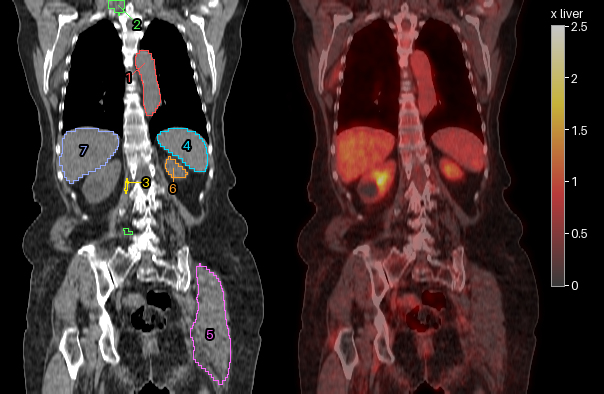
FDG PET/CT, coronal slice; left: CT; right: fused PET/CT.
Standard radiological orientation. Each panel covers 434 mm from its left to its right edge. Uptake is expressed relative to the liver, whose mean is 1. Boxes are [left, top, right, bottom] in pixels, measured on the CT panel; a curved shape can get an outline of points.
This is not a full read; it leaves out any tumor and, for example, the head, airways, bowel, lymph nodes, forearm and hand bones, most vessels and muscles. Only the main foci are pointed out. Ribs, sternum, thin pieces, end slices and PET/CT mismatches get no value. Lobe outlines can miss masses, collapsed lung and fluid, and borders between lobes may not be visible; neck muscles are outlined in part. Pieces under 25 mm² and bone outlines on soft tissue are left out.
The plane lies in the back part of the trunk.
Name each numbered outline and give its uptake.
1: aorta, mean uptake 0.7 times the liver's
2: right deep back muscles, mean uptake 0.3 times the liver's
3: right psoas
4: spleen, mean uptake 0.7 times the liver's
5: left gluteus maximus, mean uptake 0.2 times the liver's
6: left kidney, mean uptake 1.1 times the liver's
7: liver, here 1.0 times the whole liver's mean
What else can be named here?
Right kidney: [82, 159, 120, 202]; mean uptake 0.9 times the liver's
Left lower lobe: [149, 53, 207, 140]; mean uptake 0.2 times the liver's
Right lower lobe: [62, 41, 122, 137]; mean uptake 0.2 times the liver's
Left upper lobe: [141, 19, 188, 62]; mean uptake 0.2 times the liver's
Right upper lobe: [68, 22, 118, 87]; mean uptake 0.2 times the liver's
Left deep back muscles: [157, 200, 184, 246] and [134, 0, 150, 15]; mean uptake 0.2 times the liver's
Left gluteus medius: [190, 256, 194, 265]
Right gluteus medius: [56, 256, 92, 330]; mean uptake 0.2 times the liver's
Left ilium: [178, 247, 189, 290]; mean uptake 0.4 times the liver's
Right ilium and ischium: outline 89,244 93,247 96,259 103,260 107,266 113,285 112,290 104,300 103,309 107,313 113,331 113,346 118,356 118,362 115,365 103,359 99,343 102,334 99,324 102,310 97,299 96,278 88,260 85,259 84,255 79,255 78,252 81,247 88,247; mean uptake 0.3 times the liver's
Sacrum: [108, 247, 140, 287] and outline 152,256 156,256 157,260 163,260 167,266 174,266 178,275 178,287 168,284 167,280 158,280 157,277 150,277 147,280 148,274 145,277 137,277 138,269 154,269 157,277 162,277 166,266 157,265; mean uptake 0.4 times the liver's
Right femur: [60, 328, 82, 380]; mean uptake 0.1 times the liver's
Left humerus: [209, 0, 217, 8]
Left scapula: outline 202,6 205,6 206,9 206,12 202,13 203,30 207,43 214,53 215,87 213,93 212,72 209,65 207,47 204,43 201,28 190,18 190,16 199,16
Right scapula: outline 61,13 62,16 77,16 77,18 67,21 58,31 45,93 45,56 55,43
Vertebrae (parts of 15 levels): [126, 3, 132, 15] and [109, 9, 114, 18] and [119, 13, 140, 21] and [121, 19, 141, 37] and [122, 38, 137, 52] and [124, 50, 133, 65] and [129, 88, 132, 90] and [127, 94, 136, 99] and [125, 97, 141, 112] and [124, 113, 146, 127] and [125, 128, 148, 146] and [125, 147, 151, 165] and [149, 163, 154, 177] and [130, 166, 135, 177] and [130, 181, 163, 212] and [133, 200, 137, 212] and [157, 200, 161, 209] and [137, 206, 156, 227] and [119, 210, 124, 215] and [132, 219, 136, 224] and [133, 225, 158, 243] and [133, 241, 161, 255]; mean uptake 0.6 times the liver's
Right ribs: [91, 16, 101, 21] and [114, 22, 119, 27] and [72, 38, 76, 46] and [66, 56, 69, 65] and [64, 72, 67, 80] and [62, 88, 65, 96] and [59, 103, 63, 112] and [59, 122, 61, 130] and [56, 144, 58, 152] and [58, 172, 61, 180] and [83, 216, 86, 218]
Left ribs: [144, 22, 148, 24] and [178, 25, 184, 30] and [140, 31, 141, 37] and [187, 44, 191, 49] and [190, 59, 195, 68] and [193, 72, 197, 80] and [197, 88, 200, 96] and [202, 103, 205, 112] and [207, 122, 209, 130] and [209, 144, 211, 152] and [209, 169, 212, 177] and [200, 191, 203, 199]
On PET there is increased uptake at [103, 178, 107, 183], in or next to the right kidney (peak uptake 2.3 times the liver's mean).